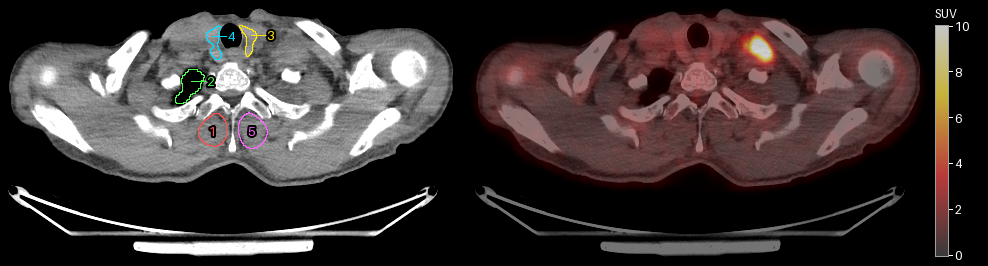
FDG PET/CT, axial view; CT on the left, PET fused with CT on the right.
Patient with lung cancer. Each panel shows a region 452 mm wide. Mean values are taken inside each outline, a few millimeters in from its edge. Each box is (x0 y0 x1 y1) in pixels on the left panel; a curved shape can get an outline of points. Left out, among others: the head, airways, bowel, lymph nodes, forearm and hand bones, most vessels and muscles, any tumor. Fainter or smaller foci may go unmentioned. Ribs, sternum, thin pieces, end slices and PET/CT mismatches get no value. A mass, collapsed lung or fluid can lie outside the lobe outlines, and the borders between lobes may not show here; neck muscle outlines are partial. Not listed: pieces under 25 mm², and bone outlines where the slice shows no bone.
Level of the thoracic inlet.
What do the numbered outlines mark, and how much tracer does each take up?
1: right deep back muscles, SUVmean 1.0
2: right upper lobe
3: left thyroid lobe
4: right thyroid lobe
5: left deep back muscles, SUVmean 0.9
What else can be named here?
Left clavicle: (298 22 339 55); SUVmean 0.6
Right clavicle: (103 34 144 92); SUVmean 0.8
Left humerus: (389 49 428 88); SUVmean 0.4
Right humerus: (35 65 59 88)
Left scapula: (348 52 387 92) and outline 390,108 399,108 401,118 381,131 367,148 350,154 372,120 and outline 330,106 335,107 331,112 329,126 313,137 293,142 296,131 308,132 320,124 325,109; SUVmean 0.8
Right scapula: outline 60,74 63,80 54,89 50,103 73,124 88,149 82,149 51,131 33,112 35,83 54,89 and (81 70 107 95) and (138 118 168 137); SUVmean 0.9
Vertebrae (parts of two levels): (214 63 249 90) and (241 92 270 118) and (196 95 228 119) and (229 140 235 150); SUVmean 1.6
Right ribs: (163 76 180 88) and (155 97 201 121)
Left ribs: (281 70 298 82) and outline 256,87 285,104 306,105 309,108 301,116 294,118 272,112 267,101 255,92
There is a focus of increased uptake in the lower neck or upper chest, left of the midline (peak above SUV 10, the top of the scale), at (275 33 307 63).